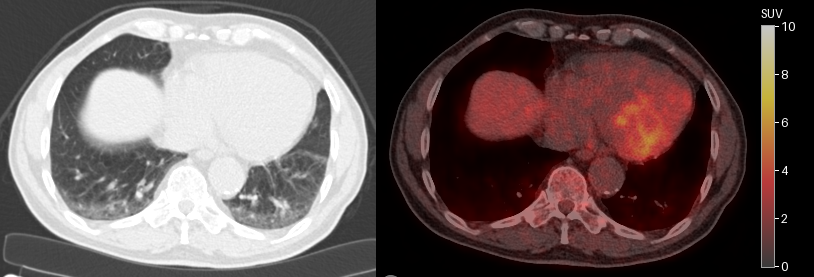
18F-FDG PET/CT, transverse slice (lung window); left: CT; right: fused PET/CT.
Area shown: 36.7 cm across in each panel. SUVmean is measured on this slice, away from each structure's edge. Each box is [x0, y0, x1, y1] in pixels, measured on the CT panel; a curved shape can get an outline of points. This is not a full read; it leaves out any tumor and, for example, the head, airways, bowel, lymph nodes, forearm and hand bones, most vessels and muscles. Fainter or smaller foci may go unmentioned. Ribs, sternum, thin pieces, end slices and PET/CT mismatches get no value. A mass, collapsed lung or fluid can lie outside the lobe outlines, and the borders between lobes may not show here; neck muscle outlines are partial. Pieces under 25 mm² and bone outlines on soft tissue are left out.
Level of the lung bases and upper abdomen.
Liver [88, 71, 161, 138]: SUVmean about 2.5. The left lower lobe is at [223, 143, 328, 230], SUVmean about 0.9. Right lower lobe [49, 76, 187, 221]: SUVmean about 0.6. Right middle lobe [65, 34, 170, 87]: SUVmean about 0.4. The left upper lobe is at [299, 88, 330, 147], SUVmean about 0.4. Myocardium outline 289,71 304,77 313,93 313,104 304,129 293,144 276,155 257,159 242,155 235,149 223,124 223,110 258,80: SUVmean about 2.6. Right atrium, [165, 73, 217, 141], SUVmean about 1.8. The left ventricle is at [229, 80, 305, 146], SUVmean about 3.4. The right ventricle is at [197, 53, 290, 112], SUVmean about 1.6. Aorta [209, 157, 244, 193]: SUVmean about 1.5. Inferior vena cava: [165, 128, 196, 150]. The left deep back muscles are at [189, 225, 247, 253], SUVmean about 1.1. The right deep back muscles are at [121, 224, 177, 247], SUVmean about 1.0. Vertebrae (parts of two levels), [149, 167, 221, 233] and [182, 222, 188, 243], SUVmean about 2.1. The right ribs are at [48, 79, 60, 110] and [41, 130, 48, 158] and [43, 171, 56, 201] and outline 163,192 166,202 147,220 143,218 130,226 112,226 115,222 141,213 and [66, 213, 99, 233]. Left ribs at [325, 80, 339, 112] and [331, 131, 338, 159] and [320, 176, 331, 202] and outline 209,198 227,218 262,234 261,238 240,235 228,222 222,226 217,213 207,206 and [275, 219, 308, 243].